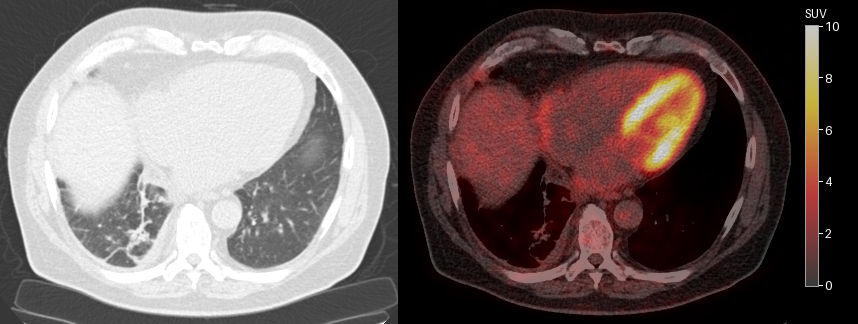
PET/CT with FDG, axial view (lung window); CT on the left, PET fused with CT on the right.
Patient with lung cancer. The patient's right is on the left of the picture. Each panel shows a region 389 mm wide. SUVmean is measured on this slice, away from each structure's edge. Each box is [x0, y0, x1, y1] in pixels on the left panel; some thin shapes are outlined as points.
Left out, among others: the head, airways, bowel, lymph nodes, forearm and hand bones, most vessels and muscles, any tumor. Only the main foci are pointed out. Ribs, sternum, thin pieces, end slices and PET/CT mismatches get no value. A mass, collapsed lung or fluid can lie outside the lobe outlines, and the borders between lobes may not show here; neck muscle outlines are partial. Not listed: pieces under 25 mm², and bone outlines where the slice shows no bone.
Level of the lung bases and upper abdomen.
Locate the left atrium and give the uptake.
At [176, 140, 238, 186]; mean SUV 1.9.
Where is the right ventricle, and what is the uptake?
At [174, 63, 273, 125]; mean SUV 2.0.
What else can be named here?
Heart muscle: outline 272,70 288,70 298,77 304,89 304,103 279,153 265,165 243,169 240,163 266,148 293,109 297,99 294,81 279,77 263,86 215,136 209,133 209,123 231,98; mean SUV 6.3
Left ribs: outline 305,50 311,51 328,68 338,87 340,102 321,77 309,68 301,53 and [343, 138, 352, 169] and [320, 199, 339, 237] and outline 212,251 222,264 234,271 250,275 276,273 282,270 285,272 275,280 264,281 226,275 219,264 211,258
Left ventricle: [214, 78, 296, 163]; mean SUV 5.3
Liver: [55, 87, 135, 199]; mean SUV 2.0
Middle lobe of the right lung: [89, 69, 96, 77]
Sternum: [191, 39, 220, 52]
Lower lobe of the left lung: [226, 138, 342, 268]; mean SUV 0.3
Vertebrae (parts of two levels): [165, 209, 222, 279] and [188, 272, 199, 282]; mean SUV 1.7
Right paraspinal muscles: [140, 274, 188, 294]; mean SUV 1.0
Left paraspinal muscles: [200, 275, 245, 296]; mean SUV 1.0
Aorta: [211, 200, 241, 228]; mean SUV 1.5
Lower lobe of the right lung: [57, 161, 171, 269]; mean SUV 0.7
Right ribs: [79, 58, 91, 66] and [48, 97, 56, 129] and [46, 163, 56, 203] and outline 174,251 174,258 168,262 164,270 152,277 123,281 112,279 106,274 110,272 122,275 150,270 165,262
Right atrium: [136, 90, 207, 162]; mean SUV 1.7
Upper lobe of the left lung: outline 316,78 324,83 335,101 342,137 314,140 283,156 297,142 308,122 316,97; mean SUV 0.1